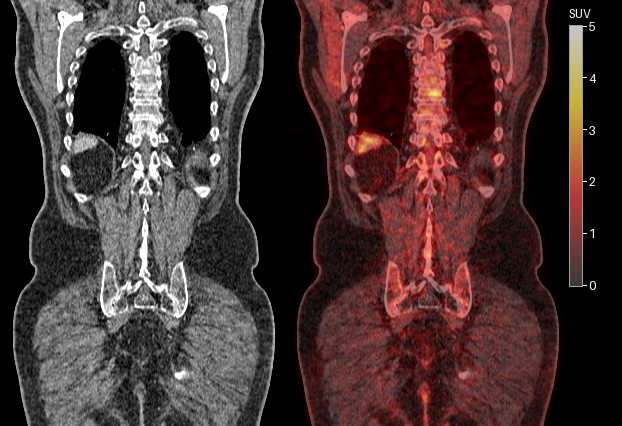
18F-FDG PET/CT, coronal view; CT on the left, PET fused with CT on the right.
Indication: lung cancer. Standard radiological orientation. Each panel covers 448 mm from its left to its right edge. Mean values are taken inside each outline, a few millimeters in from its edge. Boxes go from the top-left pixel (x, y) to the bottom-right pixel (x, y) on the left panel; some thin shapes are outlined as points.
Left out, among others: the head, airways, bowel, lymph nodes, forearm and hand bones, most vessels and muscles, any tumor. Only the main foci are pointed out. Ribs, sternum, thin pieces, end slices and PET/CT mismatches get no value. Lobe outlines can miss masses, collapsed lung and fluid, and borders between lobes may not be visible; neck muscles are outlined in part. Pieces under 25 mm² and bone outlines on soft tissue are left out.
The plane lies in the back part of the trunk.
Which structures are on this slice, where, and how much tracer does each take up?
Liver, (73, 135) to (98, 153), SUVmean 2.6. Left lower lobe, (169, 32) to (210, 145), SUVmean 0.5. The right lower lobe is at (73, 47) to (124, 145), SUVmean 0.5. Right upper lobe: (84, 39) to (118, 65). Left deep back muscles, (150, 178) to (195, 279) and (146, 0) to (167, 22), SUVmean 0.9. Right deep back muscles, (98, 186) to (141, 279) and (117, 0) to (137, 25), SUVmean 1.1. Left gluteus maximus, (169, 278) to (255, 425), SUVmean 0.6. Right gluteus maximus (36, 280) to (112, 425): SUVmean 0.6. The right gluteus medius is at (93, 270) to (98, 280). Left ilium (170, 261) to (187, 316): SUVmean 1.4. The left ischium is at (175, 368) to (184, 378). Right ilium, (100, 261) to (118, 316), SUVmean 1.4. Sacrum, outline (142, 266) (148, 270) (148, 279) (155, 285) (165, 283) (168, 294) (174, 300) (176, 314) (170, 314) (161, 309) (163, 298) (160, 293) (152, 290) (149, 283) (139, 275) and (112, 280) to (140, 314) and (134, 295) to (154, 307), SUVmean 0.8. Left scapula, outline (219, 0) (223, 0) (226, 6) (224, 25) (227, 74) (224, 82) (221, 80) (226, 68) (223, 24) (215, 14) (208, 10) (209, 6) (216, 6), SUVmean 1.5. Right scapula outline (60, 8) (73, 15) (80, 13) (82, 18) (76, 22) (68, 23) (61, 34) (58, 58) (61, 89) (58, 91) (57, 51) (60, 24) (57, 13): SUVmean 1.7. The vertebrae (parts of 16 levels) are at (138, 2) to (145, 12) and (136, 15) to (149, 27) and (146, 21) to (164, 37) and (120, 24) to (141, 38) and (149, 38) to (155, 55) and (133, 39) to (138, 55) and (133, 56) to (156, 70) and (133, 73) to (157, 85) and (131, 86) to (158, 100) and (131, 103) to (159, 117) and (131, 118) to (157, 134) and (133, 135) to (141, 147) and (149, 135) to (157, 145) and (133, 152) to (141, 166) and (149, 152) to (159, 175) and (138, 171) to (141, 177) and (130, 171) to (137, 185) and (153, 171) to (160, 183) and (139, 180) to (151, 192) and (142, 199) to (148, 213) and (142, 218) to (146, 235) and (140, 236) to (146, 252) and (140, 253) to (146, 265), SUVmean 2.0. The right ribs are at outline (111, 26) (118, 28) (122, 33) (117, 31) (116, 33) (110, 33) (109, 35) (97, 35) (96, 37) (85, 40) (87, 34) (100, 32) and (123, 41) to (130, 48) and (75, 49) to (84, 57) and (129, 54) to (133, 63) and (70, 64) to (77, 72) and (131, 69) to (132, 74) and (68, 77) to (74, 87) and (66, 94) to (72, 106) and (66, 114) to (72, 125) and (125, 133) to (131, 142) and (64, 135) to (69, 147) and (122, 158) to (129, 166) and (61, 165) to (67, 175) and (75, 193) to (85, 202). The left ribs are at (166, 17) to (196, 27) and (197, 32) to (207, 38) and (157, 39) to (165, 46) and (205, 45) to (212, 53) and (156, 53) to (159, 61) and (208, 62) to (215, 72) and (158, 68) to (159, 74) and (212, 79) to (217, 91) and (158, 83) to (160, 87) and (211, 103) to (217, 113) and (158, 114) to (162, 123) and (211, 128) to (217, 140) and (158, 133) to (167, 142) and (211, 154) to (219, 164) and (161, 154) to (171, 164) and (197, 188) to (209, 196).